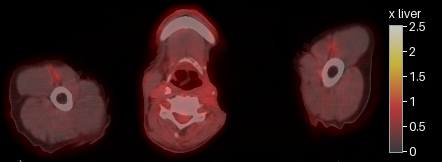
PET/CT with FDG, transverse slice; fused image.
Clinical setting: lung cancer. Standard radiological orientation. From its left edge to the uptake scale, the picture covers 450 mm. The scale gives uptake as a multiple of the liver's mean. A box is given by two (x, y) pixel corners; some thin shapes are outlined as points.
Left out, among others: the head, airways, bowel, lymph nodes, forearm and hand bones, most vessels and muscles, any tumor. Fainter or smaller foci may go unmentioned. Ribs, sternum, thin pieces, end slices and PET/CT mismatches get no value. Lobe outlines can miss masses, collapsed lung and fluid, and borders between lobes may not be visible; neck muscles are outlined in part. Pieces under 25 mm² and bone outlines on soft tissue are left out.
Level of the middle cervical spine.
Structures:
- Left humerus: (322, 58)-(343, 86); mean uptake 0.2 times the liver's
- Right humerus: (51, 87)-(71, 110); mean uptake 0.2 times the liver's
- Cervical vertebra: (160, 98)-(205, 128)